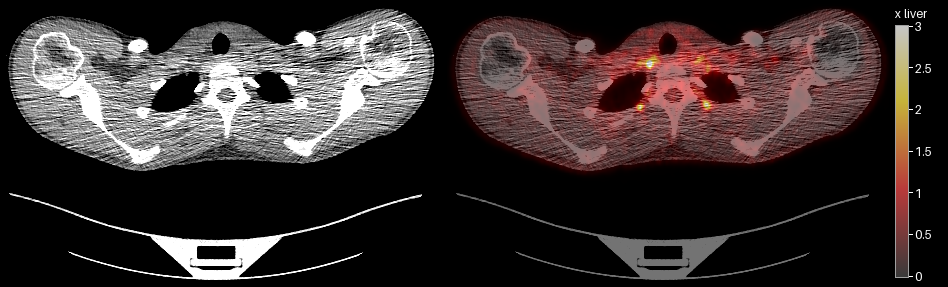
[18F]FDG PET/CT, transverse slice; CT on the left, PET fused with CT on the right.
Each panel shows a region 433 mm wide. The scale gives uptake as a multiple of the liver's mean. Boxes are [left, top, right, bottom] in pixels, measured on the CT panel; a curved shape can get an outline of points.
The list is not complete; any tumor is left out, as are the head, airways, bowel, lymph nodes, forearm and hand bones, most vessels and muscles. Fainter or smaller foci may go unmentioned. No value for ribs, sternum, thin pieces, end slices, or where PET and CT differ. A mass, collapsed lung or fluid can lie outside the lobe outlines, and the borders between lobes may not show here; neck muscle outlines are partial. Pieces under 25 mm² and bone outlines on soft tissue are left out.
Lower neck and top of the chest.
Left upper lobe at [258, 75, 284, 100]. The right upper lobe is at [155, 75, 194, 109]. Left thyroid lobe: [227, 34, 235, 44]. Left deep back muscles, [234, 105, 261, 140], mean uptake 0.3 times the liver's. Right deep back muscles, [191, 107, 221, 138], mean uptake 0.3 times the liver's. Left clavicle at [296, 32, 315, 46]. Right clavicle: [128, 40, 146, 52]. Left humerus [358, 22, 410, 79]: mean uptake 0.1 times the liver's. The right humerus is at [33, 32, 83, 89], mean uptake 0.1 times the liver's. The left scapula is at outline 362,65 381,80 378,85 362,88 363,105 308,154 294,151 287,140 301,142 311,139 335,121 344,77 and [344, 38, 355, 48], mean uptake 0.4 times the liver's. The right scapula is at outline 78,75 83,75 98,90 103,122 114,136 140,150 157,147 149,159 134,161 83,114 76,96 60,95 59,90, mean uptake 0.4 times the liver's. Vertebrae (parts of two levels), [209, 62, 238, 76] and outline 235,77 240,78 250,97 235,108 226,136 220,111 202,99 209,92 212,80 229,82, mean uptake 0.7 times the liver's. Right ribs: [151, 81, 164, 89] and [195, 83, 206, 91] and [137, 109, 149, 116] and [169, 114, 186, 126]. Left ribs at [281, 75, 296, 84] and [243, 77, 257, 87] and [293, 99, 305, 107].
Focal uptake in the lower neck or upper chest, right of the midline, at [190, 54, 212, 68]: peak above 3 times the liver's mean, the top of the scale. There is a focus of increased uptake in the lower neck or upper chest, right of the midline, next to the right deep back muscles and the right upper lobe (peak uptake 2.9 times the liver's mean), at [190, 103, 196, 110]. Focal uptake in the lower neck or upper chest, left of the midline, next to the left upper lobe and the left deep back muscles, at [255, 99, 264, 109]: peak uptake 2.8 times the liver's mean.